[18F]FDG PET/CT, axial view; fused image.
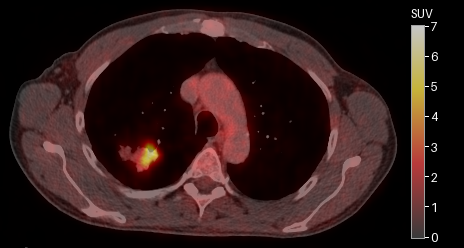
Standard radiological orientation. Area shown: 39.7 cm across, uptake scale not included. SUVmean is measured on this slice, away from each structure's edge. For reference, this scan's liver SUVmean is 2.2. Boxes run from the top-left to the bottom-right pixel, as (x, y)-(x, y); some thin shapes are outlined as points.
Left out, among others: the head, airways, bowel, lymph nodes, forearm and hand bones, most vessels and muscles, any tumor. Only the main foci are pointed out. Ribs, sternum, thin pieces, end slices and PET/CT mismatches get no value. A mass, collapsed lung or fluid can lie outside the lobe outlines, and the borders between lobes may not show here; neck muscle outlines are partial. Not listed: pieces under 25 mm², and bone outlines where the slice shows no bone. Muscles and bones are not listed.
The slice passes through the chest.
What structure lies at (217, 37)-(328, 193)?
Left upper lobe, SUVmean 0.3, well below the liver.
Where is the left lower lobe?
Outline (232, 177) (263, 190) (285, 195) (279, 198) (255, 198) (243, 192).
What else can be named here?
Right upper lobe: (84, 34)-(213, 189); SUVmean 0.3, well below the liver
Aorta: (200, 74)-(250, 162); SUVmean 1.5, below the liver
A focus of increased uptake lies in the right lung field, in or next to the right upper lobe, at (140, 143)-(159, 167); peak SUV 6.2 in this picture.